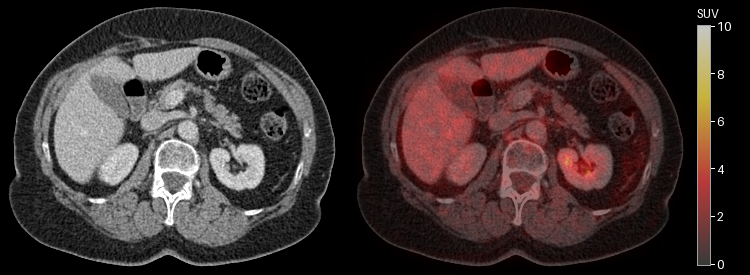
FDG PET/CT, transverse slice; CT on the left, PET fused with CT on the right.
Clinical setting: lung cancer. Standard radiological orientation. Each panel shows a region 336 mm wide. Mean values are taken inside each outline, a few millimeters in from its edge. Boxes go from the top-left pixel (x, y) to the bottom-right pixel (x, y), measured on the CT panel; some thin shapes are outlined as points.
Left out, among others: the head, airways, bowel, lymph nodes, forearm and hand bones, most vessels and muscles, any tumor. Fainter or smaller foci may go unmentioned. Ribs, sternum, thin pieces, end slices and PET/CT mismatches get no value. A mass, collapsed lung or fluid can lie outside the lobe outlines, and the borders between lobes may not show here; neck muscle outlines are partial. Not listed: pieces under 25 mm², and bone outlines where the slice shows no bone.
Abdominal level.
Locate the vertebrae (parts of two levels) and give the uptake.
At (151, 139) to (197, 198) and outline (161, 187) (171, 196) (181, 190) (184, 190) (187, 196) (187, 198) (180, 198) (174, 204) (171, 213) (173, 223) (171, 224) (166, 223) (168, 205) (165, 198) (157, 195); mean SUV 1.2.
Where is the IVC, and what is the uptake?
At (140, 110) to (167, 130); mean SUV 1.3.
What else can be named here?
Pancreas: outline (177, 79) (208, 91) (214, 104) (224, 105) (229, 114) (236, 114) (239, 137) (212, 117) (206, 109) (202, 92) (172, 90) (165, 99) (171, 106) (161, 107) (158, 91); mean SUV 1.3
Right paraspinal muscles: (94, 194) to (164, 237); mean SUV 0.8
Stomach with its contents: (194, 48) to (230, 80); mean SUV 1.1
Right ribs: (43, 144) to (48, 155) and (89, 198) to (104, 201)
Portal or splenic vein: (166, 90) to (184, 106)
Left adrenal: (209, 121) to (219, 127)
Left psoas muscle: (201, 158) to (207, 180)
Aorta: (178, 121) to (197, 138); mean SUV 1.6
Left kidney: (209, 144) to (264, 189); mean SUV 2.3
Gallbladder: (91, 74) to (128, 115); mean SUV 1.7
Left paraspinal muscles: (177, 196) to (240, 243); mean SUV 0.9
Left ribs: (295, 162) to (302, 180) and (246, 208) to (262, 214)
Liver: outline (188, 47) (200, 48) (193, 61) (162, 80) (134, 77) (121, 83) (99, 73) (91, 76) (90, 84) (97, 97) (122, 119) (124, 129) (113, 149) (91, 171) (90, 178) (83, 183) (75, 181) (58, 163) (54, 144) (55, 116) (74, 82) (106, 58) (116, 56) (133, 68) (135, 54); mean SUV 2.3
Right psoas muscle: (135, 151) to (148, 177)
Right kidney: (98, 142) to (137, 184)
Increased uptake in or close to the left kidney lies at (216, 156) to (222, 165) and (237, 167) to (241, 175); brightest of these: SUV up to 5.2 here.